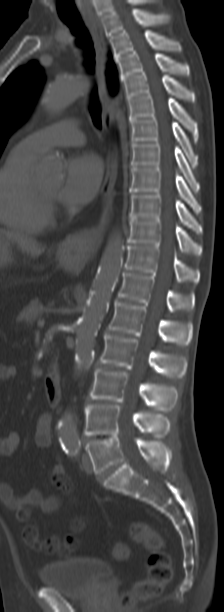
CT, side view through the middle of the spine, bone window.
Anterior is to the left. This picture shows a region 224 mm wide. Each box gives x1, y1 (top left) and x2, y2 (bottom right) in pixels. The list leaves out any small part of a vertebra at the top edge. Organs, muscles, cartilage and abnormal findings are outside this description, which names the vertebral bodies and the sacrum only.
Vertebral bodies, top to bottom:
C7: x1=95 y1=0 x2=112 y2=12 (only partly shown)
T1: x1=103 y1=15 x2=121 y2=33
T2: x1=111 y1=34 x2=130 y2=54
T3: x1=117 y1=54 x2=141 y2=74
T4: x1=123 y1=75 x2=147 y2=95
T5: x1=129 y1=96 x2=153 y2=117
T6: x1=133 y1=120 x2=157 y2=140
T7: x1=133 y1=144 x2=158 y2=164
T8: x1=131 y1=171 x2=160 y2=191
T9: x1=131 y1=195 x2=160 y2=217
T10: x1=129 y1=222 x2=160 y2=242
T11: x1=126 y1=246 x2=158 y2=272
T12: x1=120 y1=273 x2=153 y2=302
L1: x1=110 y1=303 x2=145 y2=332
L2: x1=101 y1=336 x2=136 y2=366
L3: x1=92 y1=370 x2=126 y2=399
L4: x1=86 y1=405 x2=118 y2=434
L5: x1=87 y1=437 x2=122 y2=470
Sacrum and coccyx: x1=103 y1=462 x2=194 y2=596